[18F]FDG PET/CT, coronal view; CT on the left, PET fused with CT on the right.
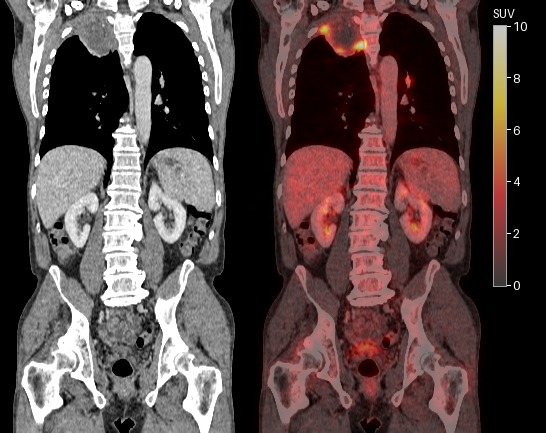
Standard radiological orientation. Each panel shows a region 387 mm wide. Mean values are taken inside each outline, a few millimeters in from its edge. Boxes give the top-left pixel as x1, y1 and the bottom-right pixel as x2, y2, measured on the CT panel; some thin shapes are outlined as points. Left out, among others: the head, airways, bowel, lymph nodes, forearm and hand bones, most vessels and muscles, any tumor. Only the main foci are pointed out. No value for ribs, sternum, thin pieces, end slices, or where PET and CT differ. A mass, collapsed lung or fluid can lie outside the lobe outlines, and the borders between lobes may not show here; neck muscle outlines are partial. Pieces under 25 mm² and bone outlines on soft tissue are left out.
The plane lies in the back part of the trunk.
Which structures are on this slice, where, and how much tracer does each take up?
Left kidney, x1=148 y1=182 x2=185 y2=243, SUVmean about 2.7, similar to the liver. Right kidney x1=64 y1=191 x2=97 y2=246: SUVmean about 2.9, similar to the liver. The liver is at x1=36 y1=144 x2=103 y2=228, SUVmean about 2.6. The left lower lobe is at x1=144 y1=60 x2=212 y2=162 and x1=134 y1=51 x2=145 y2=55, SUVmean about 0.6, well below the liver. Right lower lobe x1=40 y1=62 x2=126 y2=183: SUVmean about 0.6, well below the liver. Left upper lobe x1=134 y1=13 x2=198 y2=70: SUVmean about 0.4, well below the liver. The right upper lobe is at x1=50 y1=36 x2=118 y2=87, SUVmean about 0.5, well below the liver. Spleen x1=155 y1=148 x2=213 y2=209: SUVmean about 2.0, below the liver. The aorta is at x1=134 y1=56 x2=151 y2=141, SUVmean about 2.0, below the liver. Left gluteus medius x1=181 y1=270 x2=226 y2=361: SUVmean about 0.8. Right gluteus medius, x1=22 y1=274 x2=58 y2=363, SUVmean about 0.7. Left gluteus minimus outline 183,334 192,339 197,348 202,354 204,354 206,361 199,359 189,348: SUVmean about 0.8. The right gluteus minimus is at outline 64,311 69,317 69,325 64,335 59,337 51,350 33,361 35,354 43,348 43,345 53,333, SUVmean about 1.0. Left psoas, x1=141 y1=201 x2=161 y2=280, SUVmean about 0.7. Left iliopsoas: x1=161 y1=272 x2=176 y2=291. The right iliopsoas is at outline 104,201 105,203 101,208 102,226 100,229 103,257 101,282 96,290 91,292 91,301 87,312 83,312 71,301 62,286 60,276 63,272 67,276 74,277 81,285 84,284 84,279 80,273 80,262 94,219, SUVmean about 0.7. Left ilium, acetabulum and ischium, outline 186,259 192,262 192,267 185,279 185,286 175,304 173,316 177,335 187,347 187,351 180,356 177,362 178,370 175,374 172,374 157,390 154,404 148,406 145,400 146,394 155,389 158,381 158,356 163,336 162,328 158,321 161,298 168,298 177,290 178,276, SUVmean about 1.3. Right ilium, acetabulum and ischium outline 52,264 58,266 59,278 65,295 75,304 88,322 87,336 89,353 91,354 92,381 96,391 105,399 101,408 94,404 92,394 84,382 73,374 78,366 78,360 68,351 59,348 60,337 66,335 71,325 71,307 60,295 59,289 49,271: SUVmean about 1.4. The sacrum is at x1=104 y1=294 x2=143 y2=305 and x1=153 y1=300 x2=158 y2=314, SUVmean about 1.6. Left clavicle at x1=164 y1=0 x2=172 y2=3. The right clavicle is at x1=71 y1=0 x2=81 y2=8. Left femur x1=174 y1=351 x2=221 y2=432: SUVmean about 1.0. Right femur, x1=21 y1=349 x2=76 y2=423, SUVmean about 1.0. Left humerus, x1=188 y1=0 x2=212 y2=8, SUVmean about 0.4. The right humerus is at x1=27 y1=0 x2=57 y2=16, SUVmean about 0.6. Left scapula, outline 189,6 195,9 209,7 210,35 221,73 219,102 216,102 214,96 214,69 210,52 207,43 202,38 196,17 192,14 and x1=174 y1=0 x2=180 y2=8, SUVmean about 1.1. The right scapula is at outline 35,17 53,17 53,20 45,30 41,57 34,82 36,117 32,113 29,89 30,64 34,48 and x1=65 y1=4 x2=70 y2=14, SUVmean about 1.1. The vertebrae (parts of 14 levels) are at x1=109 y1=0 x2=117 y2=1 and x1=128 y1=0 x2=136 y2=1 and x1=97 y1=0 x2=116 y2=10 and x1=128 y1=0 x2=147 y2=10 and x1=113 y1=17 x2=134 y2=33 and x1=116 y1=34 x2=133 y2=48 and x1=120 y1=49 x2=133 y2=63 and x1=121 y1=124 x2=133 y2=132 and x1=115 y1=135 x2=138 y2=149 and x1=112 y1=154 x2=140 y2=168 and x1=109 y1=172 x2=140 y2=190 and x1=106 y1=191 x2=138 y2=209 and x1=105 y1=210 x2=136 y2=230 and x1=102 y1=231 x2=135 y2=250 and x1=106 y1=253 x2=136 y2=273 and x1=104 y1=272 x2=143 y2=295, SUVmean about 2.4. Right ribs at x1=108 y1=15 x2=111 y2=21 and x1=62 y1=28 x2=70 y2=36 and x1=50 y1=49 x2=55 y2=57 and x1=45 y1=64 x2=50 y2=74 and x1=43 y1=77 x2=47 y2=85 and x1=43 y1=90 x2=47 y2=98 and x1=43 y1=105 x2=46 y2=115 and x1=40 y1=127 x2=44 y2=138 and x1=35 y1=154 x2=39 y2=164 and x1=31 y1=184 x2=35 y2=196 and x1=36 y1=223 x2=39 y2=230. Left ribs: x1=134 y1=13 x2=140 y2=21 and x1=176 y1=22 x2=187 y2=31 and x1=192 y1=43 x2=197 y2=50 and x1=198 y1=56 x2=202 y2=65 and x1=202 y1=71 x2=206 y2=80 and x1=203 y1=86 x2=207 y2=95 and x1=205 y1=103 x2=209 y2=113 and x1=208 y1=126 x2=212 y2=138 and x1=213 y1=156 x2=217 y2=168 and x1=216 y1=189 x2=220 y2=203 and x1=209 y1=231 x2=213 y2=237.
On PET there is increased uptake at x1=155 y1=189 x2=161 y2=194, x1=163 y1=223 x2=173 y2=231 and x1=173 y1=195 x2=179 y2=209, in or next to the left kidney (highest among them: peak SUV 6.0 in this picture). Increased uptake in or close to the right kidney lies at x1=74 y1=197 x2=83 y2=213, x1=78 y1=223 x2=83 y2=235 and x1=86 y1=210 x2=89 y2=213; highest among them: peak SUV 5.7 in this picture.
Focal uptake in the chest, right of the midline, next to the spine and the right upper lobe, at x1=104 y1=39 x2=121 y2=51: peak over SUV 10, where the scale ends. Focal uptake in the chest, right of the midline, next to the right upper lobe, at x1=71 y1=24 x2=85 y2=38: peak SUV 8.0 in this picture. There is a focus of increased uptake in the chest, right of the midline, next to the right upper lobe (peak SUV 5.9 in this picture), at x1=89 y1=47 x2=100 y2=53.
There is increased uptake at x1=112 y1=343 x2=126 y2=351 (peak SUV 4.8 in this picture).